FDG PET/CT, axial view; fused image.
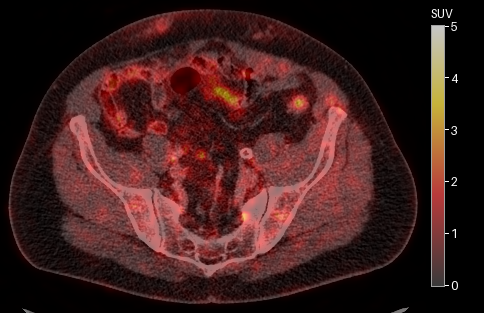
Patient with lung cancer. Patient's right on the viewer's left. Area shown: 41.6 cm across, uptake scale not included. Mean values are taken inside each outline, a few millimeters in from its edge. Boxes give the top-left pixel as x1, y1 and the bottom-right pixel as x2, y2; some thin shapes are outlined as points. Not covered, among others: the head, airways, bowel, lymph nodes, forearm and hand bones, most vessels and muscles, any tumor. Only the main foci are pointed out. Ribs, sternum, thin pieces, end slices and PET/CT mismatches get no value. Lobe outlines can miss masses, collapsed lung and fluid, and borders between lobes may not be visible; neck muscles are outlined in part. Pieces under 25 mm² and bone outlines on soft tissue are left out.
The slice passes through the pelvis.
Outlined structures:
Left iliac artery: x1=240 y1=148 x2=252 y2=158
Right iliac artery: x1=170 y1=148 x2=182 y2=159
Left iliac vein: x1=240 y1=168 x2=258 y2=185; SUVmean 1.3
Right iliac vein: x1=170 y1=163 x2=181 y2=178
Left gluteus maximus: outline 351,217 361,220 361,229 347,241 300,259 278,272 266,275 257,272 262,260 294,240; SUVmean 0.7
Right gluteus maximus: outline 62,216 75,217 96,230 153,251 166,268 166,275 142,272 74,244 60,230; SUVmean 0.6
Left gluteus medius: x1=293 y1=131 x2=370 y2=230; SUVmean 0.9
Right gluteus medius: x1=53 y1=148 x2=129 y2=230; SUVmean 0.8
Left gluteus minimus: outline 342,123 347,125 343,167 323,187 311,192 333,162 336,134; SUVmean 1.1
Right gluteus minimus: outline 68,136 75,139 79,155 95,179 88,178 77,167 68,142
Left iliopsoas: x1=254 y1=116 x2=327 y2=184; SUVmean 0.9
Right iliopsoas: x1=91 y1=131 x2=170 y2=185; SUVmean 0.8
Left ilium: outline 331,106 346,113 336,129 332,162 326,173 304,194 278,241 266,252 260,252 259,225 267,210 268,191 271,186 289,185 303,179 310,172 328,132; SUVmean 1.3
Right ilium: outline 79,114 84,116 93,152 102,167 114,179 128,186 150,189 159,230 156,249 137,235 122,200 83,161 79,140 70,127 71,119; SUVmean 1.2
Sacrum: x1=154 y1=193 x2=266 y2=275; SUVmean 0.9